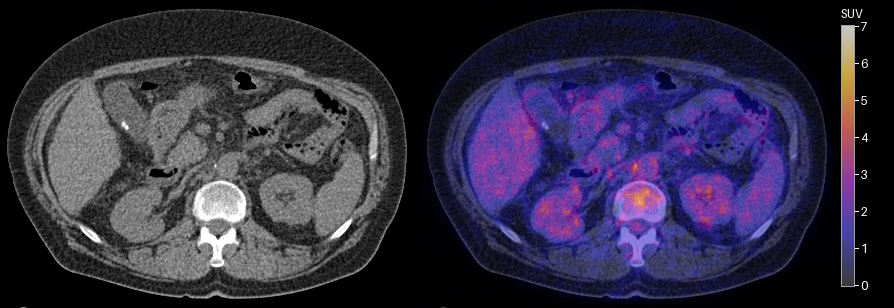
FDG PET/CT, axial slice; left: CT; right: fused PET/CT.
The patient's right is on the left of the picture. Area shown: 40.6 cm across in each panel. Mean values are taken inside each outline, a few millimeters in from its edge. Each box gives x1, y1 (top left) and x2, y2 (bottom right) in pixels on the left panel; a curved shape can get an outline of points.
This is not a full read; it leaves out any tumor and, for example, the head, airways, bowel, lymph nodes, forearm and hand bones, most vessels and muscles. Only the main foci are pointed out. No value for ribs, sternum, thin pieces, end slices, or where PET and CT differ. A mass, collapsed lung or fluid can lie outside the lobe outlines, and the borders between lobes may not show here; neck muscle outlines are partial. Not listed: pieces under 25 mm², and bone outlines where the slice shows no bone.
The slice passes through the abdomen.
The gallbladder is at x1=104 y1=80 x2=146 y2=139, mean SUV 1.3, below the liver. The left kidney is at x1=259 y1=173 x2=312 y2=224, mean SUV 2.5, similar to the liver. Right kidney x1=110 y1=187 x2=164 y2=241: mean SUV 2.6, above the liver. Liver x1=47 y1=83 x2=120 y2=213: mean SUV 2.2. Pancreas, x1=170 y1=131 x2=206 y2=164, mean SUV 1.8, below the liver. Spleen, x1=315 y1=153 x2=364 y2=235, mean SUV 2.0, similar to the liver. Stomach with its contents x1=164 y1=83 x2=210 y2=127: mean SUV 2.5, similar to the liver. Aorta x1=216 y1=154 x2=238 y2=176: mean SUV 2.3, similar to the liver. IVC at x1=188 y1=167 x2=197 y2=172. Left paraspinal muscles x1=227 y1=239 x2=303 y2=278: mean SUV 0.7. Right paraspinal muscles x1=133 y1=240 x2=209 y2=276: mean SUV 0.8. The right psoas muscle is at x1=182 y1=210 x2=189 y2=227. Vertebrae (parts of two levels), x1=193 y1=180 x2=244 y2=221 and x1=198 y1=227 x2=207 y2=244 and x1=228 y1=228 x2=238 y2=244 and x1=207 y1=234 x2=230 y2=266, mean SUV 3.5. The right rib is at x1=79 y1=225 x2=100 y2=241. The left rib is at x1=333 y1=219 x2=351 y2=236.